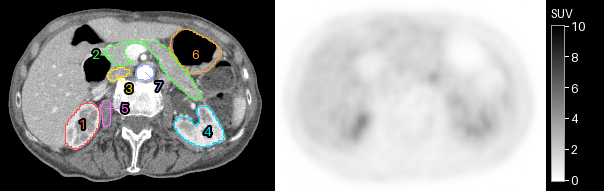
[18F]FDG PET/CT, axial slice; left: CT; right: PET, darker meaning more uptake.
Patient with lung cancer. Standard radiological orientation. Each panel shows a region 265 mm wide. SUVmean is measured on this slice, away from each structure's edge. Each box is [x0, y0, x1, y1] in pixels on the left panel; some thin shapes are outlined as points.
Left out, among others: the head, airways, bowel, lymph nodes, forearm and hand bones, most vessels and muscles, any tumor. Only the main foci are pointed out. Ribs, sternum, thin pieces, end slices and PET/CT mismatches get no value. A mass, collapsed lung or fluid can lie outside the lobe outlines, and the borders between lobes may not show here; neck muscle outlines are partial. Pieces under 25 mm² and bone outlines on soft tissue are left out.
Abdominal level.
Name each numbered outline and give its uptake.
1: right kidney, SUVmean 3.0
2: pancreas, SUVmean 1.5
3: inferior vena cava
4: left kidney, SUVmean 2.6
5: right psoas
6: stomach, SUVmean 0.4
7: aorta, SUVmean 1.7
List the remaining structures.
Liver: [22, 27, 89, 148] and [91, 18, 179, 40]; SUVmean 1.8
Spleen: [234, 95, 246, 123]
Portal and splenic vein: [125, 44, 144, 59]
Left deep back muscles: [142, 141, 196, 171]; SUVmean 0.6
Right deep back muscles: [71, 141, 129, 174]; SUVmean 0.6
Left psoas: [163, 101, 172, 125]
Vertebra: [113, 78, 162, 116] and outline 123,127 132,130 136,135 142,130 150,132 150,137 142,141 136,155 135,166 138,167 138,171 127,169 133,160 133,149 130,141 122,137; SUVmean 0.8
Right ribs: [16, 94, 19, 103] and [26, 131, 36, 140]
Left ribs: [247, 89, 250, 102] and [231, 129, 243, 139]
Increased uptake in or close to the right kidney lies at [80, 117, 90, 131]; peak SUV 4.7 in this picture.